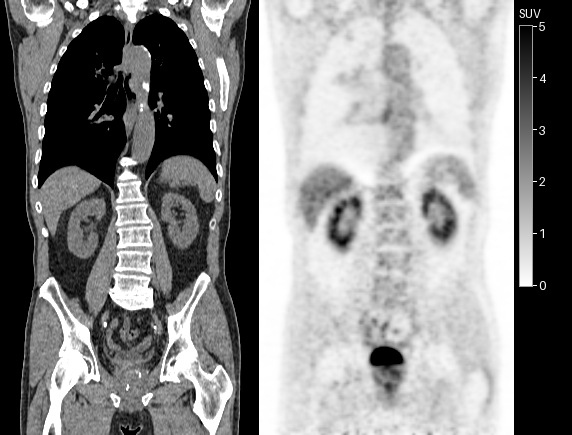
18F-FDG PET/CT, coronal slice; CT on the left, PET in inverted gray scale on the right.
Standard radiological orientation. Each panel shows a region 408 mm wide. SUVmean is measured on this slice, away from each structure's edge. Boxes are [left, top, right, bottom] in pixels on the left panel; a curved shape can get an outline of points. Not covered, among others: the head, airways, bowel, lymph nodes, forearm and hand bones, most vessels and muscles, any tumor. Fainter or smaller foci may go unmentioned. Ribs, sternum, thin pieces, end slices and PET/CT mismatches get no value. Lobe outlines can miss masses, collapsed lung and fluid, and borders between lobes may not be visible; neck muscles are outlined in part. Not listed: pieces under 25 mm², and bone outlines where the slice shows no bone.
The plane lies in the middle of the trunk.
Anatomy and uptake:
Urinary bladder: [113, 351, 142, 366]; peak over SUV 5, where the scale ends
Left kidney: [161, 191, 198, 246]; SUVmean about 3.3
Right kidney: [67, 197, 105, 258]; SUVmean about 3.1
Liver: [40, 167, 99, 235]; SUVmean about 2.3
Left lower lobe: [146, 82, 216, 179] and [152, 105, 156, 108]; SUVmean about 0.4
Right lower lobe: [38, 77, 124, 186]; SUVmean about 0.4
Right middle lobe: [45, 99, 82, 115]
Left upper lobe: [132, 15, 206, 96]; SUVmean about 0.4
Right upper lobe: [47, 17, 124, 102]; SUVmean about 0.5
Spleen: [161, 156, 215, 201]; SUVmean about 1.6
Aorta: [129, 49, 154, 160]; SUVmean about 1.7
Left gluteus medius: [198, 285, 229, 363]; SUVmean about 0.9
Right gluteus medius: [29, 298, 50, 370]; SUVmean about 0.8
Left gluteus minimus: outline 193,311 196,311 197,315 201,344 211,360 209,365 205,363 196,350 193,337 190,335 190,317; SUVmean about 1.1
Right gluteus minimus: [45, 307, 63, 363]; SUVmean about 0.9
Left psoas: [149, 208, 170, 290]; SUVmean about 0.8
Left iliacus: [171, 287, 190, 310]; SUVmean about 0.7
Right psoas: [87, 217, 115, 308]; SUVmean about 0.8
Right iliopsoas: [64, 296, 91, 323]; SUVmean about 0.8
Left ilium and acetabulum: outline 201,272 208,276 208,282 189,317 189,340 196,355 194,359 186,359 175,366 179,375 177,381 160,381 161,366 169,344 168,317 175,315 188,301 193,291 194,283; SUVmean about 0.7
Left inferior pubic (ischiopubic) ramus and ischium: [141, 392, 152, 406]
Right ilium and acetabulum: outline 48,277 54,277 58,291 67,308 79,322 88,328 91,351 96,360 97,381 87,378 91,370 90,366 86,366 72,357 64,359 59,355 64,342 62,321 55,307 40,295 40,289; SUVmean about 0.8
Right inferior pubic (ischiopubic) ramus: [111, 394, 119, 406]
Sacrum: [113, 292, 152, 310]; SUVmean about 1.5
Left clavicle: [168, 0, 177, 3]
Right clavicle: [77, 0, 86, 8]
Left femur: [174, 356, 231, 434]; SUVmean about 0.5
Right femur: [42, 354, 87, 434]; SUVmean about 0.5
Left humerus: [201, 0, 232, 16]; SUVmean about 0.5
Right humerus: [21, 0, 53, 21]; SUVmean about 0.5
Left scapula: [216, 56, 228, 110] and [201, 7, 222, 35] and [184, 0, 191, 5]; SUVmean about 1.0
Right scapula: [37, 19, 50, 27] and [65, 2, 72, 10]
Vertebrae (parts of 9 levels): [120, 0, 147, 5] and [123, 6, 138, 20] and [122, 157, 131, 160] and [118, 161, 136, 179] and [116, 182, 143, 201] and [115, 204, 149, 224] and [117, 227, 151, 246] and [115, 251, 150, 273] and [111, 274, 149, 293]; SUVmean about 1.6
Right ribs: [89, 11, 97, 20] and [73, 30, 80, 36] and [59, 47, 65, 55] and [50, 66, 56, 72] and [43, 82, 49, 93] and [41, 103, 45, 115] and [39, 126, 44, 138] and [35, 148, 41, 162] and [32, 174, 37, 186] and [35, 201, 40, 211] and [42, 227, 46, 235]
Left ribs: [160, 7, 169, 16] and [177, 24, 186, 31] and [190, 39, 195, 48] and [198, 58, 203, 68] and [204, 81, 209, 91] and [209, 99, 214, 111] and [209, 120, 215, 130] and [212, 141, 219, 155] and [216, 163, 220, 175] and [216, 189, 220, 200] and [209, 217, 215, 228]
Increased uptake in or close to the left kidney lies at [166, 206, 167, 211], [168, 195, 172, 198] and [183, 221, 192, 235]; highest among them: peak SUV 4.5 in this picture. On PET there is increased uptake at [72, 229, 89, 245], [73, 208, 82, 224] and [94, 199, 99, 205], in or next to the right kidney (highest among them: peak over SUV 5, where the scale ends).